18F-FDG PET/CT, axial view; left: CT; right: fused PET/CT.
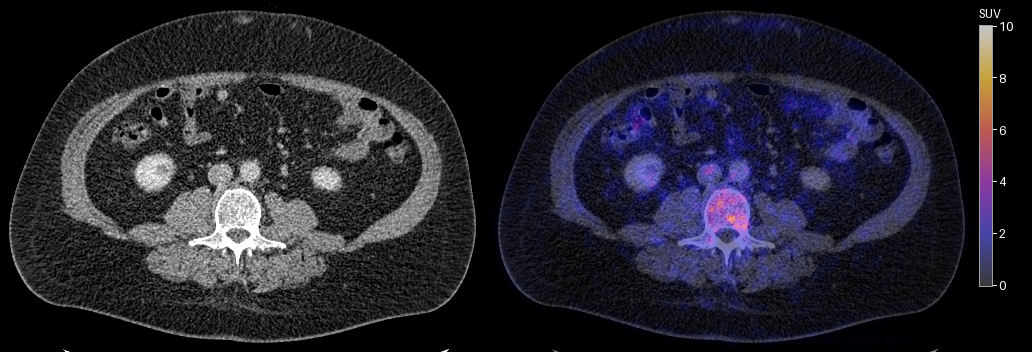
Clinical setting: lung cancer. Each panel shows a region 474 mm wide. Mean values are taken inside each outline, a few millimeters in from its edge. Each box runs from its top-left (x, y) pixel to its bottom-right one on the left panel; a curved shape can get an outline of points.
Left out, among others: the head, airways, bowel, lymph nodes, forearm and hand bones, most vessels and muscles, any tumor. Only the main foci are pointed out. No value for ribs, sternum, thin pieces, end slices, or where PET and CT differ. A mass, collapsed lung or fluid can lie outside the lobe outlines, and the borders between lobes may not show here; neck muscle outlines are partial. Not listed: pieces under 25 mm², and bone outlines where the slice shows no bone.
The slice passes through the abdomen.
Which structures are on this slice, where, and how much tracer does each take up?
The left kidney is at (312, 167) to (340, 189). The right kidney is at (135, 155) to (174, 189). Aorta, (240, 161) to (259, 180), SUVmean 2.0. The inferior vena cava is at (208, 164) to (233, 185), SUVmean 2.4. Left deep back muscles (244, 246) to (317, 290): SUVmean 0.8. Right deep back muscles, (152, 247) to (233, 285), SUVmean 0.9. The left psoas is at (266, 194) to (314, 237), SUVmean 1.1. Right psoas, (167, 187) to (211, 233), SUVmean 1.3. Vertebra outline (229, 189) (244, 189) (257, 199) (260, 205) (258, 233) (264, 239) (283, 243) (284, 247) (256, 245) (242, 248) (236, 264) (235, 252) (226, 245) (189, 244) (192, 240) (211, 236) (215, 231) (216, 205): SUVmean 3.6.